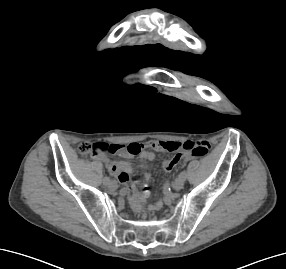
Transverse CT slice, soft-tissue window.
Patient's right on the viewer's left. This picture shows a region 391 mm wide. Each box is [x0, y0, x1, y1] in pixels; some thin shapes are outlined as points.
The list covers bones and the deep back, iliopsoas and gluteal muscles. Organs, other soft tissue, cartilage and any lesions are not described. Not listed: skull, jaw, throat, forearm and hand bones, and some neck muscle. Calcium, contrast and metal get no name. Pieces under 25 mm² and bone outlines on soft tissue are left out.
Pelvis.
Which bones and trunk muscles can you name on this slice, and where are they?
Structures:
Left ilium: outline 228,142 228,144 239,145 231,167 230,179 213,199 188,239 179,242 179,226 186,209 187,197 194,188 213,173
Right ilium: outline 52,133 57,136 70,172 82,183 101,192 109,214 109,241 99,234 76,198 59,182 50,142
Sacrum: outline 106,197 112,201 117,214 127,221 167,220 172,216 177,204 184,198 185,205 179,220 176,241 172,245 163,244 166,233 157,231 154,237 159,244 147,247 144,253 141,247 130,243 135,239 135,234 127,231 124,234 125,243 116,244
Left deep back muscles: [154, 247, 167, 253]
Right deep back muscles: [121, 245, 140, 253]
Left gluteus maximus: outline 247,208 250,209 246,216 232,227 196,246 180,250 193,237
Right gluteus maximus: outline 33,206 51,210 83,226 112,247 102,247 58,227 43,218
Left gluteus medius: outline 250,156 256,158 262,170 263,189 260,198 249,207 204,224 218,204 233,194 243,182
Right gluteus medius: outline 34,152 38,155 41,172 47,184 57,196 72,203 83,213 85,221 66,216 53,208 32,206 25,197 23,190 25,167 30,154
Left gluteus minimus: outline 243,153 246,155 246,164 238,184 230,194 214,203 214,199 231,182 235,164 239,155
Right gluteus minimus: outline 43,145 46,145 49,150 54,175 72,196 72,200 57,193 45,174 40,161 40,151
Left iliopsoas: [186, 139, 225, 184]
Right iliopsoas: [64, 144, 102, 185]